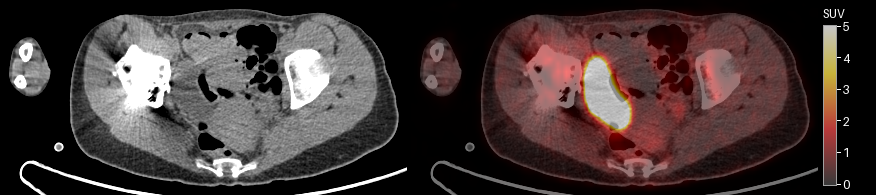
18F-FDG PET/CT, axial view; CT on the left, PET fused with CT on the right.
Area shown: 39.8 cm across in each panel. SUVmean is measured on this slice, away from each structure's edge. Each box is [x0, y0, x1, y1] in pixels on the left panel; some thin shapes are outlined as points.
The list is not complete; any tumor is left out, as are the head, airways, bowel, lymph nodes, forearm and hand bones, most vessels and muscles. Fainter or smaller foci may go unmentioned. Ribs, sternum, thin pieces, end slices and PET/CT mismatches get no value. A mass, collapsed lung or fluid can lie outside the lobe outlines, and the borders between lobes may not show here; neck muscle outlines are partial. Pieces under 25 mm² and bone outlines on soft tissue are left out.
Pelvic level.
Urinary bladder at [181, 64, 188, 72]. Left external iliac or femoral artery at [286, 28, 293, 37]. Right external iliac or femoral artery: [165, 35, 171, 40]. Left external iliac or femoral vein: [278, 35, 287, 51]. The right external iliac or femoral vein is at [171, 39, 179, 54]. Left gluteus maximus, outline 371,92 370,107 358,121 282,163 268,163 266,153 269,147 298,125, SUVmean 0.5. Right gluteus maximus outline 92,96 118,112 159,128 182,145 193,166 182,166 121,140 95,114: SUVmean 0.6. The left gluteus medius is at [334, 48, 371, 106], SUVmean 0.5. The right gluteus medius is at [89, 68, 120, 107], SUVmean 0.5. The left gluteus minimus is at outline 343,47 347,47 347,77 331,97 320,100 337,72, SUVmean 0.6. Right gluteus minimus at [100, 47, 108, 71] and [112, 79, 125, 97]. The left iliopsoas is at [286, 21, 325, 47], SUVmean 0.5. The right iliopsoas is at [128, 19, 168, 55], SUVmean 0.7. Left ilium and acetabulum, [284, 49, 328, 108], SUVmean 0.9. The right ilium and acetabulum are at [117, 44, 169, 108], SUVmean 0.9. Sacrum [196, 160, 255, 175]: SUVmean 0.6.
Increased uptake in or close to the urinary bladder lies at [173, 57, 218, 128]; peak above SUV 5, the top of the scale.